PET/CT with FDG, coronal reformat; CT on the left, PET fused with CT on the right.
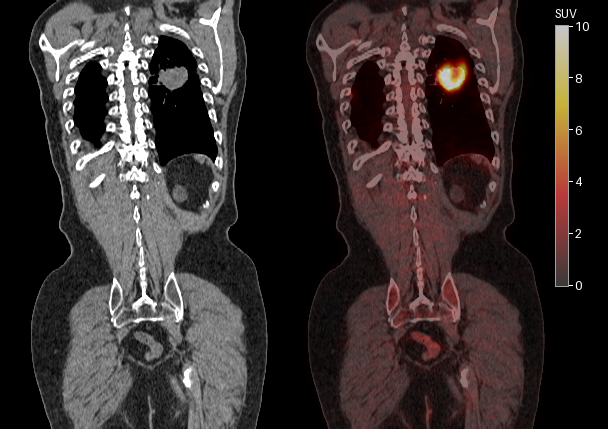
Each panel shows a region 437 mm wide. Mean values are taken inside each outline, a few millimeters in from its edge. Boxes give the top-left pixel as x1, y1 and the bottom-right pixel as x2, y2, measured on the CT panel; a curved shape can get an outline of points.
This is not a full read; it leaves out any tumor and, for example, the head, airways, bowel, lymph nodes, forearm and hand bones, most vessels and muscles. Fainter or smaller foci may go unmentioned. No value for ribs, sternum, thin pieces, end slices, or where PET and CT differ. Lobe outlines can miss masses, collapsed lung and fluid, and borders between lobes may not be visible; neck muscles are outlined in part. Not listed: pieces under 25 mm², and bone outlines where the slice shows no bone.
The plane lies in the back part of the trunk.
Structures:
- Left lower lobe: x1=148 y1=66 x2=216 y2=164 and x1=148 y1=51 x2=167 y2=74; SUVmean 0.4
- Right lower lobe: x1=73 y1=64 x2=107 y2=141; SUVmean 0.5
- Left upper lobe: x1=157 y1=36 x2=195 y2=66; SUVmean 0.5
- Spleen: x1=194 y1=154 x2=204 y2=162
- Left deep back muscles: x1=140 y1=178 x2=179 y2=297 and x1=131 y1=9 x2=150 y2=46; SUVmean 0.9
- Right deep back muscles: x1=82 y1=154 x2=139 y2=304 and x1=104 y1=17 x2=123 y2=51; SUVmean 0.9
- Left gluteus maximus: x1=180 y1=275 x2=244 y2=428; SUVmean 0.7
- Right gluteus maximus: x1=65 y1=285 x2=130 y2=428; SUVmean 0.7
- Left ilium: x1=164 y1=272 x2=182 y2=317; SUVmean 1.8
- Left ischium: x1=183 y1=367 x2=191 y2=387
- Right ilium: x1=109 y1=277 x2=121 y2=314; SUVmean 1.7
- Sacrum: outline 144,285 146,285 144,293 152,302 156,303 153,308 157,313 161,312 161,303 165,302 172,309 175,309 179,319 177,321 166,317 163,319 140,319 139,321 128,319 119,327 114,325 114,318 120,309 124,307 130,311 133,308 133,303 142,297 142,287; SUVmean 1.2
- Left scapula: outline 217,7 219,7 219,14 215,29 221,51 221,83 218,91 214,93 211,86 215,88 220,80 219,49 213,28 201,23 200,19 210,19; SUVmean 1.1
- Right scapula: outline 42,34 52,49 62,49 71,41 80,39 78,46 74,44 60,54 57,80 56,62 53,54 40,48 39,41; SUVmean 0.7
- Vertebrae (parts of 17 levels): x1=126 y1=7 x2=128 y2=14 and x1=125 y1=24 x2=128 y2=29 and x1=125 y1=32 x2=130 y2=40 and x1=141 y1=36 x2=146 y2=44 and x1=123 y1=41 x2=132 y2=50 and x1=105 y1=47 x2=113 y2=55 and x1=117 y1=49 x2=146 y2=63 and x1=129 y1=62 x2=139 y2=72 and x1=109 y1=64 x2=123 y2=76 and x1=115 y1=73 x2=123 y2=85 and x1=131 y1=73 x2=138 y2=83 and x1=118 y1=88 x2=124 y2=102 and x1=133 y1=88 x2=138 y2=100 and x1=134 y1=103 x2=141 y2=117 and x1=115 y1=105 x2=126 y2=125 and x1=135 y1=120 x2=144 y2=140 and x1=114 y1=122 x2=130 y2=141 and x1=115 y1=141 x2=146 y2=162 and x1=142 y1=155 x2=146 y2=166 and x1=117 y1=159 x2=124 y2=166 and x1=126 y1=167 x2=142 y2=181 and x1=143 y1=172 x2=147 y2=181 and x1=119 y1=174 x2=124 y2=181 and x1=131 y1=185 x2=139 y2=198 and x1=133 y1=206 x2=138 y2=222 and x1=136 y1=229 x2=140 y2=244 and x1=138 y1=247 x2=143 y2=265 and x1=140 y1=268 x2=144 y2=278; SUVmean 1.1
- Right ribs: x1=81 y1=43 x2=93 y2=50 and outline 96,49 103,49 103,51 97,55 87,57 80,63 77,63 70,68 70,64 73,60 80,58 87,52 95,51 and x1=100 y1=58 x2=108 y2=66 and x1=65 y1=73 x2=77 y2=83 and x1=107 y1=75 x2=114 y2=83 and x1=63 y1=88 x2=72 y2=98 and x1=109 y1=92 x2=116 y2=100 and x1=63 y1=103 x2=70 y2=113 and x1=109 y1=107 x2=117 y2=113 and x1=65 y1=120 x2=72 y2=134 and x1=107 y1=124 x2=114 y2=130 and x1=70 y1=141 x2=79 y2=153 and outline 110,141 113,142 110,149 102,153 93,154 83,163 81,168 76,168 76,163 80,157 99,152 104,144 and x1=90 y1=174 x2=103 y2=186
- Left ribs: outline 162,24 168,24 169,26 179,28 185,32 189,38 180,35 179,33 175,33 174,31 167,31 166,29 165,31 162,31 159,29 159,26 and x1=148 y1=36 x2=157 y2=42 and x1=192 y1=49 x2=202 y2=57 and x1=146 y1=49 x2=152 y2=57 and x1=141 y1=60 x2=147 y2=68 and x1=198 y1=64 x2=207 y2=72 and x1=139 y1=73 x2=145 y2=83 and x1=201 y1=79 x2=210 y2=87 and x1=140 y1=88 x2=146 y2=96 and x1=203 y1=94 x2=212 y2=104 and x1=142 y1=103 x2=147 y2=111 and x1=208 y1=111 x2=215 y2=123 and x1=145 y1=120 x2=150 y2=126 and x1=214 y1=131 x2=221 y2=143 and x1=148 y1=141 x2=154 y2=147 and x1=215 y1=157 x2=221 y2=168 and x1=153 y1=163 x2=159 y2=171 and x1=213 y1=182 x2=218 y2=190 and x1=204 y1=200 x2=207 y2=207
Focal uptake in the left lung field, in or next to the left lower lobe, at x1=159 y1=60 x2=191 y2=93: peak above SUV 10, the top of the scale.